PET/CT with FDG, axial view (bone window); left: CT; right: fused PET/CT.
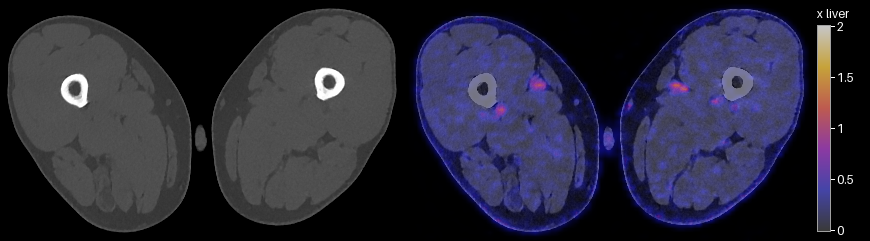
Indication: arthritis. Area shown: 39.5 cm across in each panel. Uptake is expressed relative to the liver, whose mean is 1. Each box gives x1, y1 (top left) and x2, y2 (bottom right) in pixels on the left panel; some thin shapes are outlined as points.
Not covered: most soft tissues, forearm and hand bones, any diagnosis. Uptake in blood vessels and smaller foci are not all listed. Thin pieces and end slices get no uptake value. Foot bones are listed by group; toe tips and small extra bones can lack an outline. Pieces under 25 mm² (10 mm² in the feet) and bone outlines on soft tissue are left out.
The slice passes through the thighs.
Outlined structures:
- Left femur: x1=314 y1=66 x2=345 y2=100; about 0.1 x liver
- Right femur: x1=60 y1=72 x2=88 y2=106; about 0.1 x liver